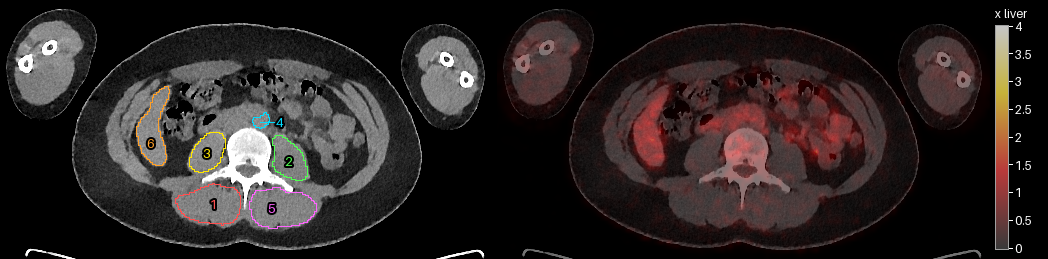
18F-FDG PET/CT, transverse slice; left: CT; right: fused PET/CT.
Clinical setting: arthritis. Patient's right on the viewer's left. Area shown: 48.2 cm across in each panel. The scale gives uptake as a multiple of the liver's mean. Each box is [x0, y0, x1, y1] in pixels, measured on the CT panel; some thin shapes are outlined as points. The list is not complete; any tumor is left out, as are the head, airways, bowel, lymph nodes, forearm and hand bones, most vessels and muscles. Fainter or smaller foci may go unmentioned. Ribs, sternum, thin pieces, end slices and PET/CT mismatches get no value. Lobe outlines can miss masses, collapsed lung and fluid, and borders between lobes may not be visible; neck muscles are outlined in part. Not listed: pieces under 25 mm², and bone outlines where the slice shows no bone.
Abdominal level.
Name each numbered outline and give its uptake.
1: right deep back muscles, mean uptake 0.1 times the liver's
2: left psoas, mean uptake 0.1 times the liver's
3: right psoas, mean uptake 0.2 times the liver's
4: aorta
5: left deep back muscles, mean uptake 0.2 times the liver's
6: liver, here 1.0 times the whole liver's mean
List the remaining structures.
Vertebra: outline 244,128 255,129 268,137 271,156 266,168 292,190 285,190 272,179 262,179 261,184 253,182 242,210 242,186 225,174 213,174 232,164 227,156 227,140; mean uptake 0.7 times the liver's